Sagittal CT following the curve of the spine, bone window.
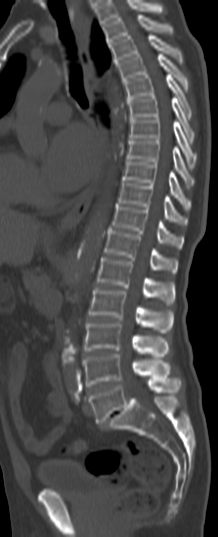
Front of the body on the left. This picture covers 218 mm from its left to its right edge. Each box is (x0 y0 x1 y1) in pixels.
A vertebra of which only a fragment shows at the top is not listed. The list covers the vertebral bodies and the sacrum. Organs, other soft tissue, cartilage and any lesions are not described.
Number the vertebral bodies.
Vertebral levels from the top down:
T1: (97 3 116 20)
T2: (104 21 125 38)
T3: (111 39 136 59)
T4: (118 58 145 77)
T5: (126 78 152 98)
T6: (129 99 156 116)
T7: (130 120 159 137)
T8: (129 141 159 161)
T9: (126 162 155 182)
T10: (120 184 152 204)
T11: (113 207 146 230)
T12: (107 231 139 255)
L1: (98 259 131 284)
L2: (90 291 125 316)
L3: (85 324 120 347)
L4: (84 354 120 383)
L5: (91 387 123 421)
Sacrum and coccyx: (109 396 195 521)